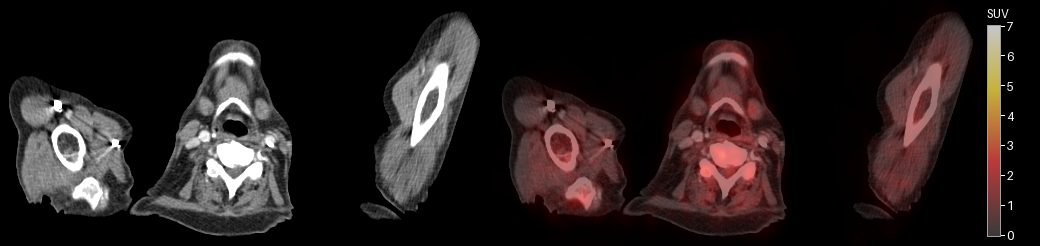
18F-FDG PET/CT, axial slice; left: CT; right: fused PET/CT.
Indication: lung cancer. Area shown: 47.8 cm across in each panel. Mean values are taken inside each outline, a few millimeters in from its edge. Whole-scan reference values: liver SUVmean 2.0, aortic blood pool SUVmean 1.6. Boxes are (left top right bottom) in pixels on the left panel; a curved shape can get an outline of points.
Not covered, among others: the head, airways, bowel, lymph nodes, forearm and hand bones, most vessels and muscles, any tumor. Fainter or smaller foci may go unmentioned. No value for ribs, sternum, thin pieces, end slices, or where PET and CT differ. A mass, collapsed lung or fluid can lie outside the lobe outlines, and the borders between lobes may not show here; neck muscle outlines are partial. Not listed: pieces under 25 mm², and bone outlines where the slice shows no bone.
Level of the middle cervical spine.
[{"structure": "left deep back muscles (part)", "location": "(239 186 262 208)", "uptake": "SUVmean 1.4"}, {"structure": "right deep back muscles (part)", "location": "(197 183 219 205)", "uptake": "SUVmean 1.1"}, {"structure": "right clavicle", "location": "(101 191 106 204)"}, {"structure": "left humerus", "location": "(410 63 448 146)", "uptake": "SUVmean 1.1"}, {"structure": "right humerus", "location": "(52 124 85 172)", "uptake": "SUVmean 1.4"}, {"structure": "right scapula", "location": "(72 178 102 207)", "uptake": "SUVmean 1.5"}, {"structure": "cervical vertebrae (parts of two levels)", "location": "(217 141 253 163) and (257 150 267 160) and (217 150 233 165) and (240 157 251 165) and outline 208,160 219,164 232,180 255,163 261,163 261,174 254,179 246,176 234,189 233,196 229,197 223,177 219,174 209,176", "uptake": "SUVmean 2.2"}]